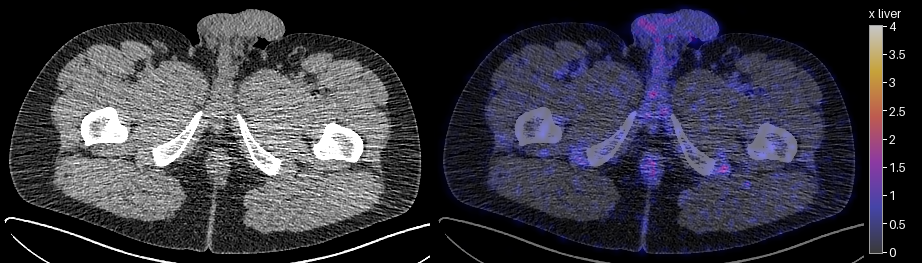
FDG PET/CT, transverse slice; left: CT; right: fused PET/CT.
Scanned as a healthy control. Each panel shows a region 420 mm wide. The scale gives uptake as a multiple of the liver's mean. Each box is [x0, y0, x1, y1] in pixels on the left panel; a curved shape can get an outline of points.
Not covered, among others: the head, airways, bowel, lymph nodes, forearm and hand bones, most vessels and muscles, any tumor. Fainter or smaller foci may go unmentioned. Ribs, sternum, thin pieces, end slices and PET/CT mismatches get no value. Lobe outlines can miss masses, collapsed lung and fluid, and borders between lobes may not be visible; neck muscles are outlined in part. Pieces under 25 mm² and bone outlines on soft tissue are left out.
Pelvic level.
Left gluteus maximus, [247, 172, 378, 229], mean uptake 0.2 times the liver's. The right gluteus maximus is at [59, 156, 181, 219], mean uptake 0.1 times the liver's. Left inferior pubic (ischiopubic) ramus and ischium, outline 236,113 240,113 255,142 281,160 277,174 266,174 255,165 242,139, mean uptake 0.3 times the liver's. The right inferior pubic (ischiopubic) ramus and ischium are at outline 199,110 200,120 185,148 168,165 155,165 152,147 160,146 183,132, mean uptake 0.4 times the liver's. Left femur, [314, 123, 363, 161], mean uptake 0.4 times the liver's. Right femur [81, 107, 127, 145]: mean uptake 0.3 times the liver's.